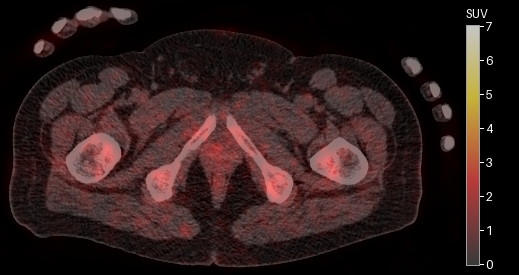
PET/CT with FDG, axial slice; fused image.
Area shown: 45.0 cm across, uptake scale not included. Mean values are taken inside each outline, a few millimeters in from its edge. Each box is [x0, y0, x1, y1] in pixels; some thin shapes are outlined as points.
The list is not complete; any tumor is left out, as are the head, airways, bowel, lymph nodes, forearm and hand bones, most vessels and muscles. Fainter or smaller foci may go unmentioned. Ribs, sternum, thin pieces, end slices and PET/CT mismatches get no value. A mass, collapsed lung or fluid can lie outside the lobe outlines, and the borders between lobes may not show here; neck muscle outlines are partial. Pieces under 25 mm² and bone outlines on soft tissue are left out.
Pelvis.
[{"structure": "left gluteus maximus", "location": "[235, 194, 375, 243]", "uptake": "mean SUV 0.6"}, {"structure": "right gluteus maximus", "location": "[51, 186, 196, 237]", "uptake": "mean SUV 0.6"}, {"structure": "left iliopsoas muscle", "location": "[326, 126, 336, 139]"}, {"structure": "right iliopsoas muscle", "location": "[100, 112, 121, 132]", "uptake": "mean SUV 0.9"}, {"structure": "left ischium and pubis", "location": "outline 228,113 265,162 290,175 290,193 282,202 269,200 265,178 226,126", "uptake": "mean SUV 1.8"}, {"structure": "right ischium and pubis", "location": "outline 211,113 214,115 213,129 181,161 171,184 170,197 155,200 146,185 146,177 152,170 173,163", "uptake": "mean SUV 1.6"}, {"structure": "left femur", "location": "[310, 137, 368, 184]", "uptake": "mean SUV 1.1"}, {"structure": "right femur", "location": "[66, 133, 121, 183]", "uptake": "mean SUV 1.3"}]